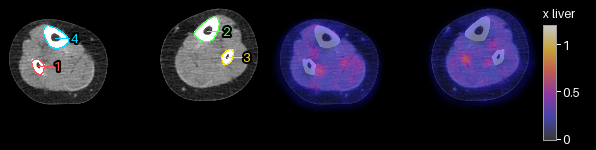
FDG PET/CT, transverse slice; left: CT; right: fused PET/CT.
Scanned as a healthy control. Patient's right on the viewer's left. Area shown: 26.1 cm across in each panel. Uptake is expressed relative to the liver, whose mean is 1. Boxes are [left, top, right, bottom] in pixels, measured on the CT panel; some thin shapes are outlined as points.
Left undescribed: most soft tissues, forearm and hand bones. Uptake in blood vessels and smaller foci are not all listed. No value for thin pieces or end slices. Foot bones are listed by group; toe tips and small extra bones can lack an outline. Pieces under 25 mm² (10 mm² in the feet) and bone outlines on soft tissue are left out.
The slice passes through the lower legs.
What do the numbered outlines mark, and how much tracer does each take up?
1: right fibula
2: left tibia, mean uptake 0.1 times the liver's
3: left fibula
4: right tibia, mean uptake 0.1 times the liver's